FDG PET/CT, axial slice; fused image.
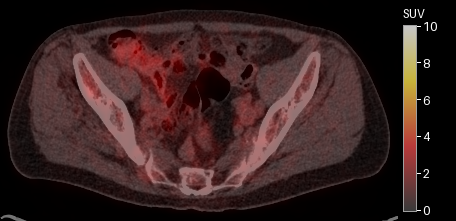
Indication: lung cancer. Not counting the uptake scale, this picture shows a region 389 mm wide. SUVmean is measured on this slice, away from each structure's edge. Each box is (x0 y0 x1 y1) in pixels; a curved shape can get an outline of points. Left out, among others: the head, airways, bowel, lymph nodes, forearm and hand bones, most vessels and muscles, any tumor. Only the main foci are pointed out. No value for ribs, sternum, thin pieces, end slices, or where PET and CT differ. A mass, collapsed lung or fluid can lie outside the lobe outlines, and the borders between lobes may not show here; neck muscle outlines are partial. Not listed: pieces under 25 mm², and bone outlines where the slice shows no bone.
Pelvis.
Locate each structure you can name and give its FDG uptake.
Left iliac artery at (254 99 263 110). Right iliac artery at (142 85 152 97). The left iliac vein is at (241 105 257 121). Right iliac vein at (139 94 153 109). Left gluteus maximus outline 339,139 354,141 354,149 340,160 291,172 263,186 248,187 262,171 296,151: SUVmean 0.6. Right gluteus maximus outline 36,134 75,142 114,164 143,173 152,189 134,189 86,167 53,160 37,146: SUVmean 0.7. Left gluteus medius (287 61 360 147): SUVmean 0.8. Right gluteus medius (33 59 104 146): SUVmean 0.8. The left gluteus minimus is at outline 328,54 334,54 340,61 326,97 299,120 299,111 321,81 322,61, SUVmean 0.8. Right gluteus minimus, outline 61,53 67,54 73,80 100,123 88,123 65,92 57,60, SUVmean 0.9. The left iliopsoas is at (256 41 315 100), SUVmean 0.8. Right iliopsoas outline 77,39 87,42 113,64 130,68 138,79 135,92 124,98 116,95 77,49: SUVmean 1.0. Left ilium outline 315,51 320,54 320,63 314,92 266,160 255,169 248,169 248,158 268,110 290,89 308,56: SUVmean 1.4. Right ilium, outline 77,53 83,54 98,78 123,102 132,124 133,140 144,156 143,163 136,163 127,154 81,92 73,64, SUVmean 1.5. The sacrum is at (145 158 249 194), SUVmean 1.3.